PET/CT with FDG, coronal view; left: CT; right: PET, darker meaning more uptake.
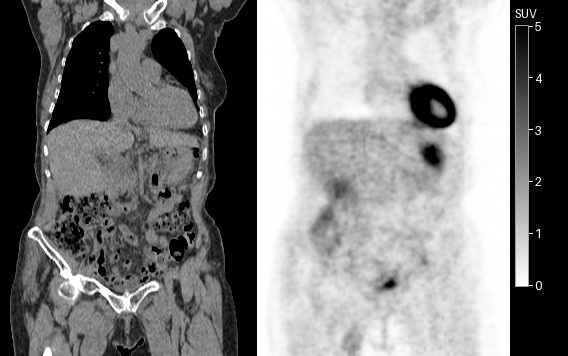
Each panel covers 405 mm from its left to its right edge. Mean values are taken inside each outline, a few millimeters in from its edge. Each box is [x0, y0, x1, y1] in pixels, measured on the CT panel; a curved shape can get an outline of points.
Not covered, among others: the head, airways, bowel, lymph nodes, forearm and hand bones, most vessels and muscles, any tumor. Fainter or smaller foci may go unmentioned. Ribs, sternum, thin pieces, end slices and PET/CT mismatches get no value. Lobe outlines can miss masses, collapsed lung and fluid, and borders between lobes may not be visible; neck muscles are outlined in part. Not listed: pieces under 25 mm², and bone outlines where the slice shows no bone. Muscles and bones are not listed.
The plane lies in the middle of the trunk.
[{"structure": "bladder", "location": "[115, 281, 137, 291]", "uptake": "peak above the display maximum of SUV 5"}, {"structure": "liver", "location": "[48, 120, 195, 194]", "uptake": "mean SUV 1.9"}, {"structure": "lower lobe of the right lung", "location": "[47, 109, 109, 130]", "uptake": "mean SUV 0.4"}, {"structure": "middle lobe of the right lung", "location": "[52, 73, 108, 111]", "uptake": "mean SUV 0.3"}, {"structure": "upper lobe of the left lung", "location": "[152, 30, 196, 100]", "uptake": "mean SUV 0.3"}, {"structure": "upper lobe of the right lung", "location": "[63, 21, 112, 76]", "uptake": "mean SUV 0.4"}, {"structure": "pancreas", "location": "[144, 154, 157, 171] and [118, 174, 129, 184]", "uptake": "mean SUV 1.5"}, {"structure": "stomach with its contents", "location": "[162, 144, 192, 183]", "uptake": "mean SUV 3.8"}, {"structure": "heart muscle", "location": "outline 160,84 178,86 188,94 197,114 196,121 192,125 167,125 149,113 144,99 150,97 153,93 153,88", "uptake": "above the display maximum of SUV 5"}, {"structure": "right atrium", "location": "[107, 77, 142, 117]", "uptake": "mean SUV 0.9"}, {"structure": "left ventricle", "location": "[162, 92, 192, 125] and [146, 90, 152, 96]", "uptake": "mean SUV 4.8"}, {"structure": "right ventricle", "location": "outline 142,99 145,101 145,108 148,113 166,125 143,123 137,119 136,116 143,108", "uptake": "mean SUV 1.2"}, {"structure": "aorta", "location": "[118, 36, 147, 93]", "uptake": "mean SUV 1.1"}, {"structure": "left external iliac or femoral artery", "location": "[169, 268, 176, 278]"}, {"structure": "right iliac artery", "location": "[87, 264, 90, 267]"}, {"structure": "left external iliac or femoral vein", "location": "[163, 272, 172, 295]", "uptake": "mean SUV 1.0"}, {"structure": "right external iliac or femoral vein", "location": "[85, 268, 91, 274]"}, {"structure": "IVC", "location": "[111, 112, 129, 126] and [115, 156, 117, 162]", "uptake": "mean SUV 1.2"}, {"structure": "portal or splenic vein", "location": "[104, 150, 112, 155] and [94, 152, 98, 153]"}, {"structure": "pulmonary trunk", "location": "[142, 60, 161, 85]", "uptake": "mean SUV 1.0"}]
Increased uptake in or close to the bladder lies at [127, 279, 137, 288]; peak above the display maximum of SUV 5.